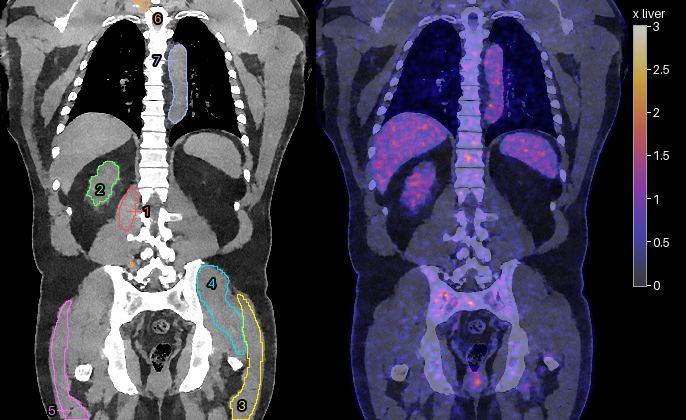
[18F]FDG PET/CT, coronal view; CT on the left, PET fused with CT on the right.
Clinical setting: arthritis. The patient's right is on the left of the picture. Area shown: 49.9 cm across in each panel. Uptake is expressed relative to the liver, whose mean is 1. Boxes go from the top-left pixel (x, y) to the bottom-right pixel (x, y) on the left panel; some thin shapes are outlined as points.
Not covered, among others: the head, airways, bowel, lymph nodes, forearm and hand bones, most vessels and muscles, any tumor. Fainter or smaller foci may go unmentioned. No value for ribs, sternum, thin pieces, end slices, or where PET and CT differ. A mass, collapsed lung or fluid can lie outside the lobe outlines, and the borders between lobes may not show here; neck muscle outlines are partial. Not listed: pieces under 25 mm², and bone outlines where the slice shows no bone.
The plane lies in the back part of the trunk.
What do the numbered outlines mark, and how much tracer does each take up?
1: right psoas, mean uptake 0.2 times the liver's
2: right kidney
3: left gluteus maximus, mean uptake 0.2 times the liver's
4: left gluteus medius, mean uptake 0.2 times the liver's
5: right gluteus maximus, mean uptake 0.2 times the liver's
6: right deep back muscles
7: aorta, mean uptake 0.9 times the liver's
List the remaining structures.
Liver: (57, 112) to (130, 193); mean uptake on this slice 1.0 times the whole liver's mean
Left lower lobe: (169, 60) to (239, 144); mean uptake 0.3 times the liver's
Right lower lobe: (67, 56) to (144, 135); mean uptake 0.3 times the liver's
Left upper lobe: (174, 16) to (228, 71); mean uptake 0.3 times the liver's
Right upper lobe: (88, 19) to (143, 63); mean uptake 0.3 times the liver's
Spleen: (183, 131) to (240, 176); mean uptake 0.9 times the liver's
Left deep back muscles: (173, 234) to (193, 264) and (161, 0) to (174, 8); mean uptake 0.2 times the liver's
Right gluteus medius: (66, 269) to (111, 364); mean uptake 0.2 times the liver's
Left gluteus minimus: (214, 331) to (228, 346)
Right gluteus minimus: (87, 336) to (101, 354)
Left psoas: (169, 185) to (182, 208)
Left ilium, acetabulum and ischium: (180, 259) to (211, 390); mean uptake 0.5 times the liver's
Right hip bone: (102, 265) to (135, 393); mean uptake 0.5 times the liver's
Sacrum: (126, 279) to (186, 319); mean uptake 0.8 times the liver's
Left femur: (229, 356) to (240, 369)
Right femur: (75, 364) to (90, 379); mean uptake 0.1 times the liver's
Left scapula: outline (235, 0) (242, 0) (245, 15) (249, 19) (256, 20) (256, 29) (253, 30) (251, 34) (248, 33) (246, 28) (243, 9); mean uptake 0.4 times the liver's
Right scapula: outline (75, 0) (78, 0) (67, 17) (64, 29) (62, 31) (58, 30) (57, 26) (54, 24) (55, 19) (58, 16) (66, 15); mean uptake 0.6 times the liver's
Vertebrae (parts of 18 levels): (152, 0) to (159, 1) and (133, 4) to (137, 6) and (145, 5) to (167, 14) and (160, 14) to (173, 30) and (141, 15) to (154, 31) and (147, 32) to (167, 45) and (147, 47) to (165, 59) and (146, 60) to (163, 70) and (145, 71) to (162, 84) and (143, 86) to (162, 98) and (143, 101) to (163, 113) and (142, 116) to (165, 129) and (140, 131) to (165, 145) and (140, 150) to (167, 164) and (138, 169) to (167, 185) and (140, 187) to (167, 201) and outline (161, 207) (164, 207) (169, 214) (181, 215) (179, 219) (174, 219) (170, 216) (163, 221) (163, 234) (159, 229) (157, 221) and (140, 210) to (148, 231) and (126, 226) to (148, 239) and (165, 227) to (171, 239) and (147, 236) to (169, 258) and (145, 247) to (151, 256) and (169, 247) to (174, 259) and (140, 251) to (145, 258) and (142, 257) to (171, 275) and (135, 269) to (148, 284) and (159, 270) to (174, 283) and (127, 274) to (131, 278); mean uptake 0.8 times the liver's
Right ribs: (102, 16) to (121, 25) and (126, 16) to (139, 23) and (143, 30) to (147, 38) and (88, 41) to (95, 49) and (80, 61) to (86, 69) and (74, 77) to (81, 84) and (68, 92) to (76, 100) and (61, 107) to (69, 114) and (57, 124) to (62, 133) and (52, 147) to (58, 158) and (53, 180) to (58, 189) and (66, 207) to (70, 214)
Left ribs: (175, 11) to (207, 19) and (168, 29) to (172, 36) and (216, 32) to (223, 41) and (225, 51) to (229, 59) and (229, 70) to (234, 76) and (230, 86) to (238, 93) and (235, 100) to (242, 108) and (237, 115) to (245, 123) and (241, 135) to (248, 144) and (244, 170) to (248, 180) and (235, 201) to (238, 209)